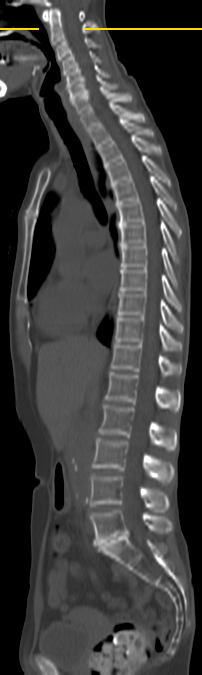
The yellow line on this side view shows where the following axial slice lies.
Level: C2.
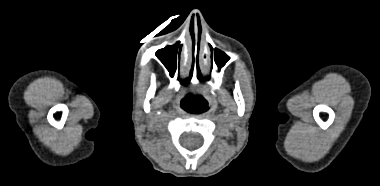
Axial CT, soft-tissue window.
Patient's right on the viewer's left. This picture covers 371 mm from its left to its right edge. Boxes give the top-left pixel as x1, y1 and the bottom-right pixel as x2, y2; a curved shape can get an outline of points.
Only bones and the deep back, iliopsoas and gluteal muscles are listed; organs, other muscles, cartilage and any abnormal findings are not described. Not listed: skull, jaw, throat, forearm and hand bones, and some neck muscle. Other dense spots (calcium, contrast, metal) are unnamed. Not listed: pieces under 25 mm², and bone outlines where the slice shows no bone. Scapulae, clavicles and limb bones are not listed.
[{"structure": "C2", "location": "x1=168 y1=118 x2=213 y2=169"}]